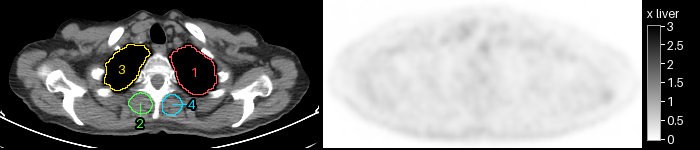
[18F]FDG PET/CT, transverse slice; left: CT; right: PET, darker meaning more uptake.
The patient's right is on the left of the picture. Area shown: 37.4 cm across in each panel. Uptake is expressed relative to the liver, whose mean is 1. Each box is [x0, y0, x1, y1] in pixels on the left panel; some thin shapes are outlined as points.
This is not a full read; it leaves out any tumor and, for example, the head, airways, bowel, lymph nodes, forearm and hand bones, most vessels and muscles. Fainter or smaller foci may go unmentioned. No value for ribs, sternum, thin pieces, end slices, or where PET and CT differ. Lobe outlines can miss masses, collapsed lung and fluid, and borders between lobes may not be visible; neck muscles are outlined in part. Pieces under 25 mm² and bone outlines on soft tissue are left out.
The slice passes through the thoracic inlet.
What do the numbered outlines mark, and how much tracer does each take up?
1: left upper lobe, mean uptake 0.2 times the liver's
2: right deep back muscles, mean uptake 0.4 times the liver's
3: right upper lobe, mean uptake 0.3 times the liver's
4: left deep back muscles, mean uptake 0.4 times the liver's
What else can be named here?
Left thyroid lobe: [163, 21, 168, 25]
Right thyroid lobe: [146, 20, 155, 28]
Left clavicle: [187, 24, 205, 43]
Right clavicle: [108, 29, 122, 46]
Right humerus: [37, 66, 56, 83]
Left scapula: outline 260,75 268,77 272,85 271,91 266,96 254,97 253,111 235,125 243,115 244,103 240,98 234,97 229,89 247,86; mean uptake 0.4 times the liver's
Right scapula: outline 57,70 69,80 87,88 72,102 72,109 80,123 64,109 64,94 61,91 53,92 46,85; mean uptake 0.3 times the liver's
Vertebrae (parts of two levels): [144, 54, 170, 73] and outline 164,74 177,90 166,93 160,99 157,117 154,118 155,98 145,91 133,92 131,89 149,75 151,86 159,90 164,84; mean uptake 0.4 times the liver's
Right ribs: [92, 69, 103, 79] and [138, 71, 144, 80] and [98, 89, 110, 95]
Left ribs: [201, 49, 212, 58] and [171, 71, 177, 83] and [218, 72, 227, 81] and [210, 90, 221, 97]